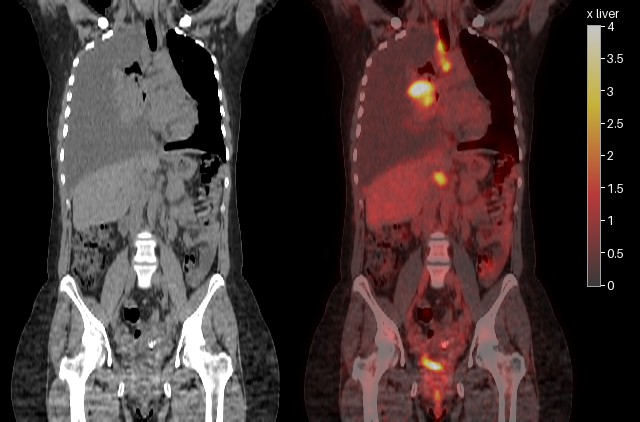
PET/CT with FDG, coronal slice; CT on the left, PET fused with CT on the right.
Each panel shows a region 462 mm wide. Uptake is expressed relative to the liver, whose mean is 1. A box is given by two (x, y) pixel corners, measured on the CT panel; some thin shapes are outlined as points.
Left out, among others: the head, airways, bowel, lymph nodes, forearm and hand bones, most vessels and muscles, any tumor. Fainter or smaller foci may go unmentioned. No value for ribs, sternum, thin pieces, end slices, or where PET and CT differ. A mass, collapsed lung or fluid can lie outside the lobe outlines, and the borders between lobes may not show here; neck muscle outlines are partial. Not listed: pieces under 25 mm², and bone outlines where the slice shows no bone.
The plane lies in the middle of the trunk.
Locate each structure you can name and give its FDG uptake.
[{"structure": "liver", "location": "(73, 153)-(159, 230) and (173, 150)-(194, 155)", "uptake": "mean uptake on this slice 1.1 times the whole liver's mean"}, {"structure": "left lower lobe", "location": "(165, 119)-(225, 158)", "uptake": "mean uptake 0.4 times the liver's"}, {"structure": "left upper lobe", "location": "(167, 31)-(221, 121)", "uptake": "mean uptake 0.2 times the liver's"}, {"structure": "pancreas", "location": "(166, 175)-(183, 199)", "uptake": "mean uptake 0.8 times the liver's"}, {"structure": "stomach", "location": "(163, 153)-(197, 180)", "uptake": "mean uptake 0.8 times the liver's"}, {"structure": "myocardium", "location": "outline (187, 100) (196, 106) (198, 121) (190, 137) (186, 137) (185, 140) (174, 140) (173, 137) (170, 137) (170, 125) (175, 131) (185, 131) (192, 121) (190, 109) (186, 105)", "uptake": "mean uptake 0.6 times the liver's"}, {"structure": "left atrium", "location": "(150, 91)-(182, 124)", "uptake": "mean uptake 0.8 times the liver's"}, {"structure": "left ventricle", "location": "(172, 106)-(191, 130)", "uptake": "mean uptake 0.8 times the liver's"}, {"structure": "aorta", "location": "(147, 194)-(157, 227) and (154, 53)-(171, 68)", "uptake": "mean uptake 0.8 times the liver's"}, {"structure": "left iliac artery", "location": "(158, 272)-(165, 290)"}, {"structure": "right iliac artery", "location": "(118, 288)-(129, 308)"}, {"structure": "left iliac vein", "location": "(151, 272)-(160, 287) and (171, 306)-(177, 324)"}, {"structure": "right iliac vein", "location": "(125, 269)-(134, 287) and (111, 313)-(117, 327)"}, {"structure": "inferior vena cava", "location": "(129, 166)-(146, 237) and (138, 153)-(142, 162)", "uptake": "mean uptake 0.8 times the liver's"}, {"structure": "pulmonary artery", "location": "(140, 69)-(177, 90)", "uptake": "mean uptake 0.8 times the liver's"}, {"structure": "left gluteus medius", "location": "(212, 288)-(235, 349)", "uptake": "mean uptake 0.3 times the liver's"}, {"structure": "right gluteus medius", "location": "(48, 294)-(69, 362)", "uptake": "mean uptake 0.3 times the liver's"}, {"structure": "left gluteus minimus", "location": "(202, 306)-(218, 352)", "uptake": "mean uptake 0.2 times the liver's"}, {"structure": "right gluteus minimus", "location": "(65, 303)-(83, 355)", "uptake": "mean uptake 0.3 times the liver's"}, {"structure": "left iliopsoas", "location": "(161, 244)-(207, 318)", "uptake": "mean uptake 0.2 times the liver's"}, {"structure": "right iliopsoas", "location": "(81, 250)-(127, 324)", "uptake": "mean uptake 0.3 times the liver's"}, {"structure": "left ilium and acetabulum", "location": "outline (213, 275) (221, 275) (223, 283) (212, 294) (201, 316) (200, 330) (204, 343) (201, 343) (200, 346) (190, 346) (185, 352) (181, 352) (179, 356) (180, 365) (175, 365) (184, 322) (189, 316) (193, 316) (197, 312) (200, 303) (207, 296)", "uptake": "mean uptake 0.5 times the liver's"}, {"structure": "left inferior pubic (ischiopubic) ramus", "location": "(162, 381)-(170, 396)"}, {"structure": "right ilium and acetabulum", "location": "outline (65, 275) (69, 275) (72, 278) (75, 290) (88, 312) (104, 328) (110, 350) (110, 365) (107, 365) (107, 356) (100, 352) (97, 346) (88, 346) (87, 343) (83, 343) (84, 319) (80, 309) (69, 294) (65, 290) (61, 290) (61, 281)", "uptake": "mean uptake 0.6 times the liver's"}, {"structure": "right inferior pubic (ischiopubic) ramus", "location": "(118, 381)-(124, 396)"}, {"structure": "left clavicle", "location": "(180, 16)-(190, 27)"}, {"structure": "right clavicle", "location": "(98, 19)-(107, 27)"}, {"structure": "left femur", "location": "(183, 344)-(232, 421)", "uptake": "mean uptake 0.3 times the liver's"}, {"structure": "right femur", "location": "(59, 344)-(104, 421)", "uptake": "mean uptake 0.4 times the liver's"}, {"structure": "vertebrae (parts of three levels)", "location": "(139, 231)-(149, 237) and (135, 241)-(155, 262) and (135, 266)-(155, 287)", "uptake": "mean uptake 0.9 times the liver's"}, {"structure": "right ribs", "location": "(102, 31)-(111, 40) and (86, 44)-(93, 49) and (73, 59)-(77, 65) and (69, 75)-(73, 83) and (67, 94)-(70, 99) and (65, 106)-(69, 118) and (63, 125)-(66, 137) and (60, 150)-(63, 162) and (61, 175)-(64, 183)"}, {"structure": "left ribs", "location": "(176, 28)-(185, 37) and (196, 41)-(202, 46) and (211, 56)-(215, 62) and (214, 72)-(218, 80) and (218, 91)-(221, 99) and (220, 106)-(223, 118) and (222, 125)-(225, 137) and (226, 150)-(228, 158) and (225, 178)-(228, 187)"}]
A focus of increased uptake lies in the chest, right of the midline, at (114, 78)-(142, 108); peak over 4 x liver, where the scale ends. Focal uptake in the chest, near the midline, next to the aorta, at (143, 38)-(156, 71): peak uptake 3.3 times the liver's mean. There is a focus of increased uptake in the region below the hip bones, near the midline (peak uptake 2.4 times the liver's mean), at (142, 394)-(146, 399). There is a focus of increased uptake in the chest, near the midline (peak uptake 1.6 times the liver's mean), at (142, 28)-(146, 33).
Further areas of uptake in the abdomen or pelvis: (128, 356)-(149, 371) and (141, 172)-(152, 183); brightest of these: peak over 4 x liver, where the scale ends.